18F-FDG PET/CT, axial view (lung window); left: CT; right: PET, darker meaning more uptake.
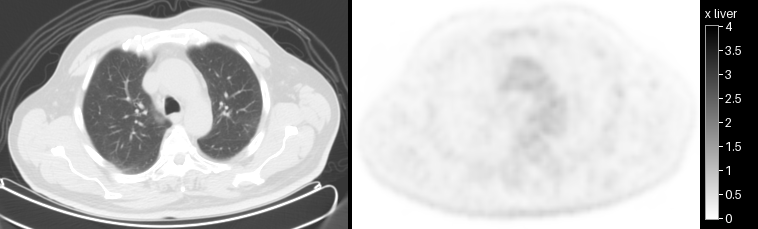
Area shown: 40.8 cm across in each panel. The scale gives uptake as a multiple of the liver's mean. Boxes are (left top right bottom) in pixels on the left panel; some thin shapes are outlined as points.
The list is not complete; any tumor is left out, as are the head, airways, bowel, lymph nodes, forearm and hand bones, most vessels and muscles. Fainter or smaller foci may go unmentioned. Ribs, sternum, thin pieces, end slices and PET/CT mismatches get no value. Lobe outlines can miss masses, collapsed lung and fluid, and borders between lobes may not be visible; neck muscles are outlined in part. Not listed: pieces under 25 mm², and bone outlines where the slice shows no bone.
Chest.
| Structure | Location | Uptake |
|---|---|---|
| lower lobe of the left lung | (198 135 248 160) | about 0.3 x liver |
| lower lobe of the right lung | outline 159,146 156,160 149,168 139,173 123,173 | - |
| upper lobe of the left lung | (186 42 262 141) | about 0.2 x liver |
| upper lobe of the right lung | (82 48 171 171) | about 0.2 x liver |
| aorta | (161 58 211 134) | about 0.8 x liver |
| left paraspinal muscles | (185 170 209 188) | about 0.3 x liver |
| right paraspinal muscles | (152 175 178 192) | about 0.4 x liver |
| left scapula | outline 287,126 293,126 297,131 288,136 282,150 261,167 259,176 262,181 256,183 244,179 235,184 237,175 253,172 280,150 | - |
| right scapula | outline 58,146 63,148 64,154 77,172 86,177 97,179 108,191 118,193 119,196 106,197 103,188 97,181 84,178 75,173 65,158 53,154 52,149 | - |
| sternum | (140 29 188 48) | - |
| vertebrae (parts of two levels) | (164 128 192 153) and outline 169,156 172,156 172,162 178,167 185,162 186,156 189,156 193,161 207,167 209,172 190,168 153,179 157,171 166,164 | about 0.7 x liver |
| right ribs | (83 62 94 89) and (75 108 82 129) and (85 146 103 165) and outline 162,153 164,161 151,176 133,182 122,182 116,179 117,174 131,176 147,171 159,160 | - |
| left ribs | (236 46 252 63) and (261 82 269 112) and (248 132 263 154) and (191 149 229 171) | - |